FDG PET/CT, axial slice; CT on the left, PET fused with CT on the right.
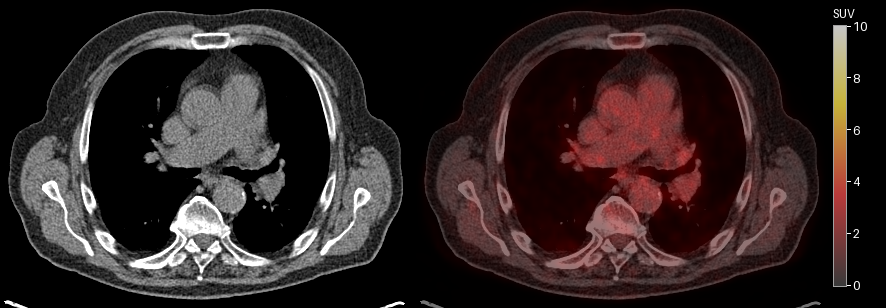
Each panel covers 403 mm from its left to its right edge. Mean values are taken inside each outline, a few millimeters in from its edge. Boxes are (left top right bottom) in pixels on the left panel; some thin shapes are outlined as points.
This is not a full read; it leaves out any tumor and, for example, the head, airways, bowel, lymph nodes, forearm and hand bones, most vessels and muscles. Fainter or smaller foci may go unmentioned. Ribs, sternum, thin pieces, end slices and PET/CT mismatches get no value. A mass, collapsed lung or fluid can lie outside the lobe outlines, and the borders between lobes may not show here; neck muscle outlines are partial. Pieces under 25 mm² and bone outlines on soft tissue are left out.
Thoracic level.
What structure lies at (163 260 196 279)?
Right deep back muscles, SUVmean 0.8.
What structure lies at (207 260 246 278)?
Left deep back muscles, SUVmean 0.8.
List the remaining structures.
Left lower lobe: (233 186 319 252); SUVmean 0.9
Aorta: (181 89 219 125) and (213 182 245 213); SUVmean 2.3
Right ribs: (80 103 91 162) and (81 185 95 213) and outline 175,230 181,232 186,241 162,267 139,267 132,264 168,248 176,239 and (96 231 117 253)
Left ribs: outline 309,68 325,89 333,114 333,141 329,138 320,94 and (321 174 334 210) and (290 231 316 256) and outline 226,232 235,246 269,261 260,265 241,262 223,245 222,239
Left upper lobe: (233 46 328 190); SUVmean 0.6
Right lower lobe: (101 179 196 252); SUVmean 0.8
Vertebrae (parts of two levels): (177 196 226 236) and (186 240 199 250) and (207 242 220 252) and (193 251 219 272) and (169 253 185 265) and (224 256 232 262); SUVmean 1.9
Sternum: (190 32 230 48)
Right scapula: outline 48,181 56,183 67,211 69,227 88,243 92,254 88,253 83,243 67,228 61,205 43,191 42,186; SUVmean 0.9
Pulmonary artery: (167 79 256 165) and (266 177 282 196); SUVmean 2.2
Right upper lobe: (89 49 205 205); SUVmean 0.6
Left scapula: outline 358,188 368,191 370,195 368,200 356,209 356,217 351,227 324,253 321,253 325,244 341,234 354,219 354,193; SUVmean 1.1